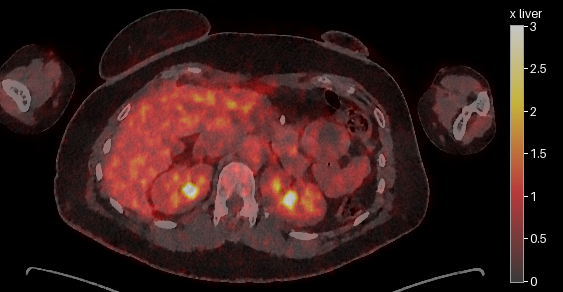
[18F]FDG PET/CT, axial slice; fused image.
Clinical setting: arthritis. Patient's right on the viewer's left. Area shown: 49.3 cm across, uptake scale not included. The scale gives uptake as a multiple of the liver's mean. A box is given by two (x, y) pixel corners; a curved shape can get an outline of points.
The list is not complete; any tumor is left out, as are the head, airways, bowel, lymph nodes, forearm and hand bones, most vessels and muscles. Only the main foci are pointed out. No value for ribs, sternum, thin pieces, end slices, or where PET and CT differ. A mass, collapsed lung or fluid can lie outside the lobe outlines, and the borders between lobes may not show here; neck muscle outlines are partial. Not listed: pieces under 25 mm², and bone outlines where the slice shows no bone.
Abdominal level.
Anatomy and uptake:
Gallbladder: (164, 137)-(182, 151)
Left kidney: (261, 169)-(326, 225); mean uptake 1.2 times the liver's
Right kidney: (150, 164)-(212, 213); mean uptake 1.1 times the liver's
Liver: (104, 83)-(266, 214); mean uptake on this slice 1.0 times the whole liver's mean
Pancreas: outline (244, 112) (264, 112) (279, 125) (297, 132) (298, 151) (307, 161) (300, 177) (285, 170) (273, 143) (272, 131) (266, 125) (220, 136) (207, 131) (216, 121) (232, 120); mean uptake 0.7 times the liver's
Stomach: (302, 120)-(344, 157); mean uptake 0.5 times the liver's
Aorta: (236, 137)-(263, 162); mean uptake 0.9 times the liver's
Inferior vena cava: (208, 137)-(228, 156); mean uptake 0.8 times the liver's
Left deep back muscles: (241, 219)-(307, 254); mean uptake 0.2 times the liver's
Right deep back muscles: (158, 216)-(230, 248); mean uptake 0.2 times the liver's
Left humerus: (453, 91)-(489, 139); mean uptake 0.1 times the liver's
Right humerus: (1, 77)-(29, 111); mean uptake 0.1 times the liver's
Vertebra: (212, 163)-(268, 225); mean uptake 0.6 times the liver's
Right ribs: (118, 104)-(130, 118) and (104, 139)-(110, 152) and (97, 162)-(102, 178) and (111, 198)-(122, 212) and (155, 221)-(175, 228)
Left ribs: (374, 109)-(384, 126) and (378, 155)-(384, 165) and (378, 179)-(384, 192) and (354, 212)-(368, 225) and (291, 232)-(317, 239)
Increased uptake in or close to the left kidney lies at (283, 191)-(296, 208); peak above 3 times the liver's mean, the top of the scale. On PET there is increased uptake at (182, 183)-(196, 197), in or next to the right kidney (peak above 3 times the liver's mean, the top of the scale).